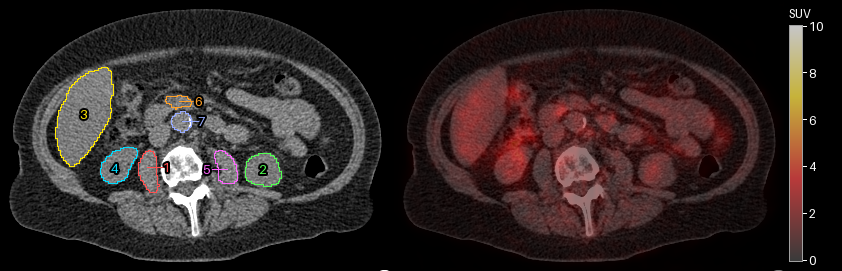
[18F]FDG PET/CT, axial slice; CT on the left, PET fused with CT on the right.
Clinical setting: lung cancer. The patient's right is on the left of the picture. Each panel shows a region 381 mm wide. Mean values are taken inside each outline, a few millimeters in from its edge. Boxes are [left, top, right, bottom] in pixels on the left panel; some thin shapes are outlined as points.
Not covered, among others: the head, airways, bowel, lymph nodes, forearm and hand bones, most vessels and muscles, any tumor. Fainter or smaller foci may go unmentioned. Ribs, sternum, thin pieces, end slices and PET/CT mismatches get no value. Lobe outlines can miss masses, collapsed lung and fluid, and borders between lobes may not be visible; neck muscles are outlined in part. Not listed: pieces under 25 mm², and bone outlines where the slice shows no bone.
The slice passes through the abdomen.
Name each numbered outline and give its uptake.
1: right psoas, SUVmean 0.7
2: left kidney
3: liver, SUVmean 1.9
4: right kidney, SUVmean 2.5
5: left psoas, SUVmean 0.9
6: pancreas
7: aorta, SUVmean 1.7
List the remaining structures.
Inferior vena cava: [149, 124, 170, 146]; SUVmean 1.5
Left deep back muscles: [202, 195, 262, 232]; SUVmean 0.8
Right deep back muscles: [123, 205, 188, 235]; SUVmean 1.0
Vertebrae (parts of two levels): [162, 147, 204, 186] and [202, 185, 213, 197] and outline 200,187 204,188 204,195 198,198 194,205 199,230 197,235 194,235 188,208 182,203 175,203 171,195 174,193 188,198; SUVmean 1.3